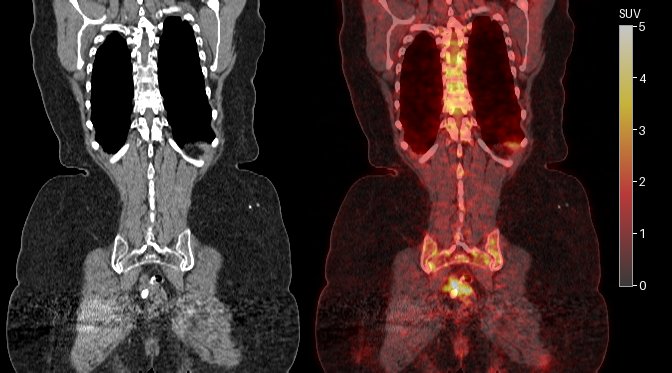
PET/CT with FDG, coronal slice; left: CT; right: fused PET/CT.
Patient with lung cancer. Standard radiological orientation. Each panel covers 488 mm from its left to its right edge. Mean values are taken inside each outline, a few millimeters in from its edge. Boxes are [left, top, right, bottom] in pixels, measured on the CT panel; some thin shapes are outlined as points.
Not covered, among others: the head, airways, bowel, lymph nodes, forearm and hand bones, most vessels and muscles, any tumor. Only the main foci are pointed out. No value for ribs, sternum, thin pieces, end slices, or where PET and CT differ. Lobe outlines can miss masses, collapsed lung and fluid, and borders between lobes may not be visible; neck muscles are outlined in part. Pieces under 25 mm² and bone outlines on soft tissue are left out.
The plane lies in the back part of the trunk.
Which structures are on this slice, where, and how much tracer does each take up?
Lower lobe of the left lung, [157, 22, 214, 145], mean SUV 0.6. Lower lobe of the right lung, [90, 47, 132, 151], mean SUV 0.7. The upper lobe of the left lung is at [164, 17, 189, 27]. Upper lobe of the right lung: [95, 34, 124, 57]. Spleen: [199, 144, 206, 149]. Left paraspinal muscles, [153, 144, 190, 245] and [144, 0, 160, 20], mean SUV 0.9. Right paraspinal muscles [113, 144, 147, 248] and [120, 0, 138, 25]: mean SUV 1.0. The left gluteus maximus is at [171, 246, 234, 365], mean SUV 0.7. Right gluteus maximus, [73, 247, 129, 370], mean SUV 0.7. Left gluteus medius: [192, 236, 199, 246]. The left iliac bone is at [175, 229, 192, 271], mean SUV 2.5. The right iliac bone is at [111, 234, 126, 273], mean SUV 2.1. Sacrum, outline 148,232 152,234 150,241 154,242 156,246 160,249 164,247 171,249 183,259 181,269 180,267 175,269 171,265 167,265 166,255 163,252 158,252 149,243 140,254 135,255 135,261 140,262 144,255 152,255 153,253 159,261 143,261 133,265 126,271 120,269 120,261 134,249 140,249 147,243 145,238, mean SUV 2.5. The left scapula is at outline 208,0 218,0 217,16 218,17 218,35 219,38 217,45 217,59 216,60 216,65 214,70 211,70 211,67 210,66 213,65 215,59 216,45 218,40 218,24 217,23 217,19 215,13 213,12 212,9 207,5, mean SUV 1.8. Right scapula: outline 69,0 76,0 80,12 88,19 103,19 101,23 89,23 80,34 79,51 80,59 82,60 80,68 77,66 78,32 83,25 83,17. Vertebrae (parts of 16 levels) [138, 0, 141, 3] and [139, 7, 143, 14] and [155, 11, 160, 18] and [138, 17, 151, 27] and [127, 26, 141, 38] and [146, 26, 156, 36] and [149, 36, 152, 46] and [134, 37, 140, 46] and [137, 52, 140, 63] and [148, 52, 152, 65] and [136, 66, 154, 80] and [137, 81, 155, 95] and [138, 94, 156, 106] and [139, 105, 144, 113] and [152, 105, 157, 113] and [137, 118, 148, 140] and [151, 118, 161, 140] and [137, 139, 140, 145] and [160, 139, 163, 145] and [148, 144, 152, 156] and [147, 163, 154, 177] and [149, 180, 152, 196] and [150, 197, 154, 209] and [151, 214, 152, 220]: mean SUV 3.0. The right ribs are at [101, 24, 127, 33] and [94, 36, 103, 42] and [127, 37, 132, 44] and [90, 47, 95, 55] and [131, 49, 135, 57] and [133, 62, 135, 72] and [87, 64, 91, 74] and [133, 77, 135, 83] and [86, 82, 89, 91] and [134, 94, 136, 102] and [86, 101, 89, 110] and [134, 105, 138, 111] and [87, 120, 91, 128] and [131, 120, 137, 126] and [92, 142, 97, 149] and [111, 144, 127, 160]. The left ribs are at [164, 7, 177, 12] and [185, 15, 192, 20] and [157, 22, 162, 29] and [193, 24, 198, 33] and [155, 37, 158, 42] and [196, 37, 201, 46] and [153, 49, 156, 57] and [199, 51, 204, 59] and [153, 62, 156, 70] and [202, 67, 206, 78] and [155, 77, 157, 83] and [205, 86, 209, 98] and [157, 90, 160, 100] and [159, 103, 162, 110] and [212, 111, 215, 119] and [161, 118, 166, 125] and [212, 139, 217, 147] and [169, 141, 180, 153] and [182, 154, 203, 166].
There is increased uptake outside the named organs at [141, 281, 160, 293] (peak above the display maximum of SUV 5).